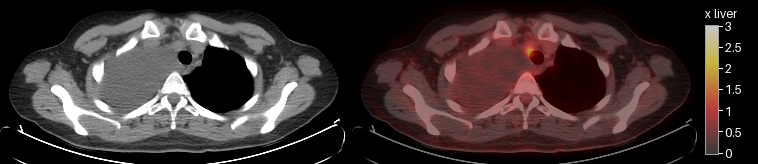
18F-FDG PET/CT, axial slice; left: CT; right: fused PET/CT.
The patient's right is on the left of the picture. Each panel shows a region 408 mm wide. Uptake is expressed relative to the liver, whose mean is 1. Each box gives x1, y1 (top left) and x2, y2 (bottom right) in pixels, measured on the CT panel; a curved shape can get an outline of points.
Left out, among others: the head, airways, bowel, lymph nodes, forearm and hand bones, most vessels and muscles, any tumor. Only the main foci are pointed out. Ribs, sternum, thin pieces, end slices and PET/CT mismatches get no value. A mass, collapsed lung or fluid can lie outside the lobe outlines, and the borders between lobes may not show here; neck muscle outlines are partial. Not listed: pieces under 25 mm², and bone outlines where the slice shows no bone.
The slice passes through the chest.
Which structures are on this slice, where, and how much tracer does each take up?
Upper lobe of the left lung, x1=184 y1=47 x2=251 y2=111, about 0.2 x liver. Left paraspinal muscles x1=177 y1=111 x2=200 y2=127: about 0.3 x liver. Right paraspinal muscles, x1=144 y1=110 x2=169 y2=127, about 0.4 x liver. The left clavicle is at x1=185 y1=23 x2=207 y2=41, about 0.5 x liver. Right clavicle, x1=139 y1=21 x2=159 y2=37, about 0.5 x liver. The left scapula is at outline 290,82 295,82 296,86 288,94 284,108 270,130 261,130 267,119 265,117 246,120 233,126 238,118 267,110 274,105 284,86. Right scapula, outline 53,85 62,86 78,106 99,116 86,113 79,116 78,121 86,133 76,131 65,114 62,100 51,91, about 0.3 x liver. The sternum is at x1=182 y1=22 x2=187 y2=28. Vertebrae (parts of two levels) at x1=163 y1=72 x2=186 y2=93 and x1=148 y1=97 x2=167 y2=113 and x1=178 y1=98 x2=186 y2=105 and x1=186 y1=106 x2=197 y2=115 and x1=171 y1=122 x2=174 y2=127. The right ribs are at x1=116 y1=41 x2=135 y2=55 and x1=93 y1=64 x2=102 y2=82 and outline 159,91 161,96 147,111 133,117 123,118 124,115 136,110 153,99 and x1=96 y1=101 x2=110 y2=111. Left ribs at x1=211 y1=38 x2=227 y2=52 and x1=246 y1=60 x2=256 y2=76 and outline 188,92 195,103 222,119 208,117 199,113 187,100 185,96 and x1=243 y1=96 x2=256 y2=110.
Focal uptake in the chest, near the midline, at x1=174 y1=47 x2=180 y2=55: up to 1.9 x liver.